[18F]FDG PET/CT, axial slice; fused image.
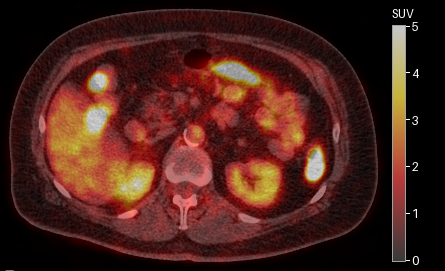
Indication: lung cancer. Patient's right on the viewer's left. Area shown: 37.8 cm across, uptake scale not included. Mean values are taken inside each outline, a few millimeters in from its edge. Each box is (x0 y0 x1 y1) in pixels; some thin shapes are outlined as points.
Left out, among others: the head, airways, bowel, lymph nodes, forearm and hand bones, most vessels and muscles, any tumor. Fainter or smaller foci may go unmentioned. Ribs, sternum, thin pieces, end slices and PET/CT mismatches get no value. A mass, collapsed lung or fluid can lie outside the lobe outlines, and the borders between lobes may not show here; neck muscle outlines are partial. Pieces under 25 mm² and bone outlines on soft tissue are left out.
Abdomen.
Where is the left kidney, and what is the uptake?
At (225 158 281 207); mean SUV 3.0, above the liver.
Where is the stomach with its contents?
At (180 46 211 71).
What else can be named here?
Liver: (46 81 127 204); mean SUV 2.5 outside the focus
Left paraspinal muscles: (189 205 247 242); mean SUV 0.8
Right paraspinal muscles: (120 205 176 237); mean SUV 0.9
IVC: (157 128 174 137)
Aorta: (183 124 204 143); mean SUV 2.2, similar to the liver
Vertebra: (166 168 210 185) and (174 195 196 228)
Right ribs: (40 115 44 131) and (54 180 70 197) and (118 211 136 217)
Pancreas: (140 95 174 128); mean SUV 1.2, below the liver
Right kidney: (118 161 154 200); mean SUV 3.9, above the liver
Left ribs: (332 123 339 140) and (311 184 325 202) and (239 214 259 222)
On PET there is increased uptake at (120 177 144 191), in or next to the right kidney (peak above the display maximum of SUV 5).
A focus of increased uptake lies at the edge of the liver, at (86 108 107 133); peak above the display maximum of SUV 5.
Further areas of uptake in the abdomen or pelvis: (220 62 257 83), (307 150 323 180) and (89 74 105 90); highest among them: peak above the display maximum of SUV 5.